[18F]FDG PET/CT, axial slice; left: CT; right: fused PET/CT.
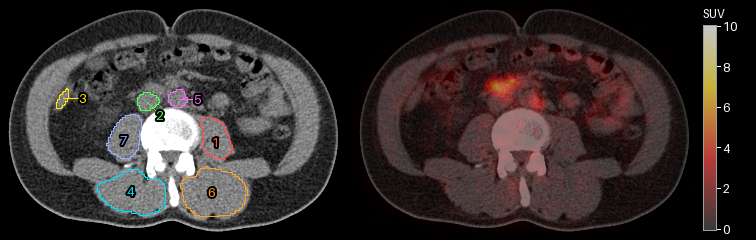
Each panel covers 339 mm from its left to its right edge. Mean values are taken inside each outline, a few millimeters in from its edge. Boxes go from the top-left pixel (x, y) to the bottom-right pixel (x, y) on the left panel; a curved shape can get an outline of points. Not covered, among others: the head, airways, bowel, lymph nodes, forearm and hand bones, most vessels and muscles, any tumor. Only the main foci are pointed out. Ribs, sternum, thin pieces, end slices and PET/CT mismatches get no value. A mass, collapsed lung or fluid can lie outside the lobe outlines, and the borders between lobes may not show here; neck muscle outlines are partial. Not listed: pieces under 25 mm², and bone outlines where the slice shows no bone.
The slice passes through the abdomen.
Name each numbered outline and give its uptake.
1: left psoas, SUVmean 0.7
2: inferior vena cava
3: liver
4: right deep back muscles, SUVmean 0.6
5: aorta, SUVmean 2.0
6: left deep back muscles, SUVmean 0.6
7: right psoas, SUVmean 0.8
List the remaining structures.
Vertebrae (parts of two levels): (140, 110) to (197, 176) and (180, 153) to (194, 175) and (177, 162) to (186, 170) and (155, 164) to (163, 170) and (169, 179) to (179, 206)
There is increased uptake at (137, 78) to (165, 94) (peak SUV 6.0 in this picture).